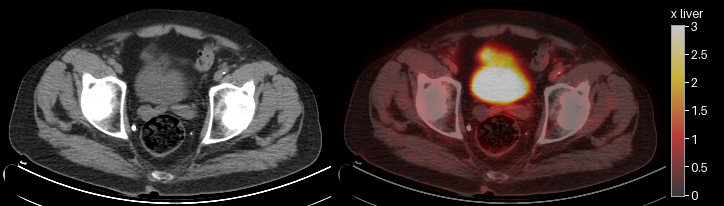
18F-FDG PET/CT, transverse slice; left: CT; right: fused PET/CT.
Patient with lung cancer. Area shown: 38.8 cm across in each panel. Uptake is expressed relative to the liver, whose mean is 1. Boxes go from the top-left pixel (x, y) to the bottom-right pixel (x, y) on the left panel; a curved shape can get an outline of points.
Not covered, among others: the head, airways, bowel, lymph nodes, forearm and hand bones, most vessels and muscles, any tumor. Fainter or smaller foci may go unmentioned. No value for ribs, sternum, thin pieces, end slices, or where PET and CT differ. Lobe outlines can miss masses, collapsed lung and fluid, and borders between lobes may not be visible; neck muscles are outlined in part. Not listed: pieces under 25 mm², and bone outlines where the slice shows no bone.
Pelvis.
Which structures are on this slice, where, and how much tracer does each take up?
Urinary bladder (136, 65) to (185, 102): peak above 3 times the liver's mean, the top of the scale. Left external iliac or femoral artery: (221, 67) to (228, 73). The right external iliac or femoral artery is at (108, 59) to (114, 65). The left external iliac or femoral vein is at (213, 71) to (222, 80). Right external iliac or femoral vein: (114, 64) to (122, 73). Left gluteus maximus (185, 139) to (294, 179): mean uptake 0.2 times the liver's. Right gluteus maximus, (43, 129) to (137, 177), mean uptake 0.3 times the liver's. Left gluteus medius (258, 91) to (297, 145): mean uptake 0.2 times the liver's. Right gluteus medius, (36, 78) to (64, 126), mean uptake 0.3 times the liver's. The left gluteus minimus is at (249, 85) to (276, 134), mean uptake 0.3 times the liver's. The right gluteus minimus is at (60, 81) to (86, 123), mean uptake 0.4 times the liver's. Left iliopsoas, (224, 63) to (266, 84), mean uptake 0.3 times the liver's. The right iliopsoas is at (73, 52) to (112, 77), mean uptake 0.4 times the liver's. The left ilium and acetabulum are at (202, 81) to (254, 143), mean uptake 0.2 times the liver's. Right ilium and acetabulum (81, 73) to (126, 138): mean uptake 0.3 times the liver's. The coccyx or lowest sacrum is at (152, 172) to (171, 178).
Increased uptake in or close to the urinary bladder lies at (137, 50) to (192, 102); peak above 3 times the liver's mean, the top of the scale.